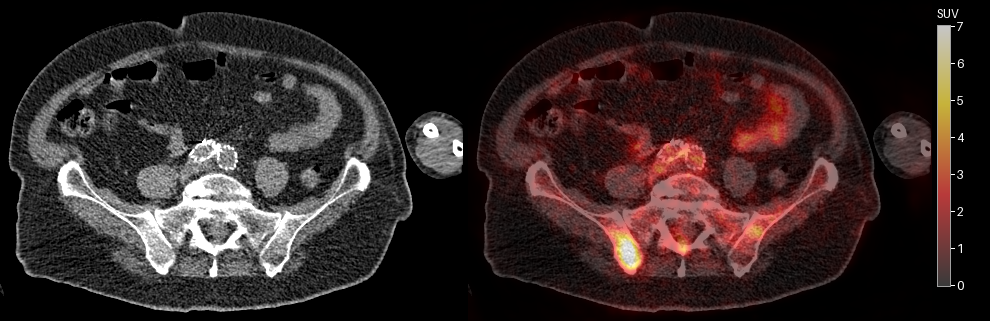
FDG PET/CT, axial view; left: CT; right: fused PET/CT.
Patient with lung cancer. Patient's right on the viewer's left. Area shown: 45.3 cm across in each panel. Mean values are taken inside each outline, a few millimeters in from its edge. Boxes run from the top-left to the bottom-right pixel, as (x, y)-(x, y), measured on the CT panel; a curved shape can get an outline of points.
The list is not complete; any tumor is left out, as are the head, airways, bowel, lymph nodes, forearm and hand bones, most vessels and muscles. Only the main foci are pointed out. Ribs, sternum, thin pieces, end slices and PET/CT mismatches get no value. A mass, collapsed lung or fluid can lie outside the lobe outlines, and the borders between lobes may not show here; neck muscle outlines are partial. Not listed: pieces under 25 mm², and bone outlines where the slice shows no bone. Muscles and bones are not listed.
Pelvis.
| Structure | Location | Uptake |
|---|---|---|
| left common iliac artery | (216, 145)-(239, 170) | SUVmean about 2.8 |
| right iliac artery | (189, 141)-(217, 161) | SUVmean about 2.5 |
| left common iliac vein | (201, 161)-(214, 170) | - |
| right iliac vein | (180, 161)-(199, 180) | - |
There is a focus of increased uptake in the right ilium (peak over SUV 7, where the scale ends), at (148, 234)-(171, 268).